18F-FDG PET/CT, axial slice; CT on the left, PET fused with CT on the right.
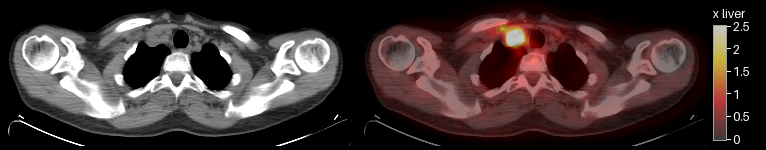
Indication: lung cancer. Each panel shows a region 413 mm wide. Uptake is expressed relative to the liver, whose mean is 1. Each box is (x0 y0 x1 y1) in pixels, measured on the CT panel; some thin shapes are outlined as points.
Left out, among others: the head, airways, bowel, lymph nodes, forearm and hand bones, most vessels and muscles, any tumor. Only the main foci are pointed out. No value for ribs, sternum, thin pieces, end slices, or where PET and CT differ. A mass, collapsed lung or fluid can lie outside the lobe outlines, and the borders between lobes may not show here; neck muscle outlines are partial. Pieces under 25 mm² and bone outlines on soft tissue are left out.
The slice passes through the thoracic inlet.
Left upper lobe, (191 45 230 88), mean uptake 0.2 times the liver's. The right upper lobe is at (124 44 169 88), mean uptake 0.3 times the liver's. Left deep back muscles (181 90 202 110): mean uptake 0.3 times the liver's. Right deep back muscles, (149 89 173 109), mean uptake 0.3 times the liver's. Left clavicle at (225 27 248 42). Right clavicle: (117 19 148 31). The left humerus is at (295 39 328 71), mean uptake 0.1 times the liver's. Right humerus (23 36 58 70): mean uptake 0.1 times the liver's. Left scapula outline 289,41 293,43 285,51 285,56 295,62 299,73 284,75 294,86 272,99 257,113 241,115 234,111 228,112 230,96 246,95 248,99 256,86 275,78 277,75 272,68 273,62 282,46: mean uptake 0.4 times the liver's. Right scapula, outline 62,38 72,42 82,60 76,77 87,83 100,82 103,96 122,95 121,112 92,115 89,113 92,109 88,104 61,85 63,74 51,70 58,59 68,52, mean uptake 0.3 times the liver's. Vertebrae (parts of two levels) (164 53 189 70) and (151 75 201 91) and (173 89 179 95): mean uptake 0.8 times the liver's. The right ribs are at (125 44 135 59) and (116 75 123 84) and (129 76 160 96). Left ribs: (220 51 230 63) and (189 72 229 98) and (231 74 239 85).
There is a focus of increased uptake in the lower neck or upper chest, right of the midline, next to the right upper lobe (peak above 2.5 times the liver's mean, the top of the scale), at (143 25 171 47).